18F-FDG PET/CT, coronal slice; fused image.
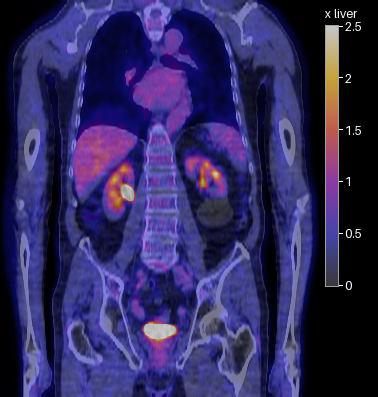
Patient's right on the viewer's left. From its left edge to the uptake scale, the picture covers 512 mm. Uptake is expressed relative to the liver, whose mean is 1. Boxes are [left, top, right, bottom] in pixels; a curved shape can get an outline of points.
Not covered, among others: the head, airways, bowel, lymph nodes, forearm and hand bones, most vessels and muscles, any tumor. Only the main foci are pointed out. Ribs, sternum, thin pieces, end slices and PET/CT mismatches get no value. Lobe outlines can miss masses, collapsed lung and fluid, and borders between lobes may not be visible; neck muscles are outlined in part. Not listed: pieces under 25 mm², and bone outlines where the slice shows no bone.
The plane lies in the middle of the trunk.
Urinary bladder, [145, 325, 171, 333], peak above 2.5 times the liver's mean, the top of the scale. Left kidney [185, 156, 228, 205]: mean uptake 1.1 times the liver's. Right kidney, [102, 166, 134, 221], mean uptake 1.2 times the liver's. Liver, [73, 125, 137, 202], mean uptake on this slice 1.0 times the whole liver's mean. Left lower lobe, [183, 91, 237, 127], mean uptake 0.3 times the liver's. The right lower lobe is at [78, 88, 148, 140], mean uptake 0.5 times the liver's. Right middle lobe, [83, 78, 125, 105], mean uptake 0.3 times the liver's. Left upper lobe, [166, 9, 232, 99], mean uptake 0.3 times the liver's. The right upper lobe is at [85, 13, 150, 83], mean uptake 0.3 times the liver's. Spleen [205, 122, 245, 171]: mean uptake 0.8 times the liver's. Left atrium, [137, 72, 179, 105], mean uptake 0.9 times the liver's. Aorta [166, 109, 185, 133] and [165, 28, 182, 52]: mean uptake 0.8 times the liver's. The left iliac vein is at [173, 266, 191, 287]. Pulmonary artery at [177, 56, 193, 65] and [127, 72, 132, 77]. The left deep back muscles are at [164, 0, 177, 5]. Right deep back muscles: [136, 0, 152, 8]. The left gluteus medius is at [231, 259, 257, 321], mean uptake 0.4 times the liver's. The right gluteus medius is at [64, 250, 89, 321], mean uptake 0.4 times the liver's. Left gluteus minimus [220, 275, 238, 324]: mean uptake 0.4 times the liver's. The right gluteus minimus is at [87, 272, 102, 321], mean uptake 0.5 times the liver's. The left psoas is at outline 178,175 192,221 200,238 203,268 206,272 209,272 210,269 218,265 220,259 224,259 227,256 226,265 219,268 214,274 206,274 205,277 198,277 195,274 182,246 182,209 179,205 180,188 177,183, mean uptake 0.4 times the liver's. Right psoas, outline 140,178 143,181 143,221 140,237 136,249 132,253 129,262 122,269 121,274 111,274 110,271 105,271 103,266 106,263 115,263 118,258 125,225 135,199, mean uptake 0.4 times the liver's. Left ilium, acetabulum and ischium, outline 236,244 241,244 247,250 249,258 242,258 241,262 238,262 227,272 222,281 219,302 227,315 225,318 215,318 214,321 209,321 205,325 205,330 211,334 208,343 198,343 197,346 193,346 189,355 186,356 182,368 176,368 177,356 187,349 190,331 196,315 198,305 196,291 199,281 202,278 209,278 210,275 215,275 223,266 228,266, mean uptake 0.3 times the liver's. Right ilium, acetabulum and ischium outline 82,238 88,238 91,255 96,259 98,265 102,266 105,272 115,275 116,278 120,278 122,281 121,312 126,322 130,343 142,363 137,371 134,368 130,368 129,359 124,355 123,350 116,346 115,341 111,340 109,334 105,333 101,327 100,309 103,305 103,281 96,266 89,262 89,259 79,246: mean uptake 0.4 times the liver's. Sacrum [144, 256, 175, 271]: mean uptake 0.8 times the liver's. Left femur [204, 316, 255, 396]: mean uptake 0.2 times the liver's. Right femur [67, 322, 101, 365]: mean uptake 0.2 times the liver's. The left humerus is at [279, 119, 294, 165] and [297, 197, 307, 208], mean uptake 0.2 times the liver's. Right humerus, [24, 128, 39, 171] and [18, 200, 22, 208], mean uptake 0.2 times the liver's. Left scapula at outline 244,0 255,3 255,8 251,8 250,12 244,16 241,25 244,37 251,38 251,43 248,46 242,43 239,25 233,18 230,18 229,15 218,15 217,12 210,12 209,8 204,8 202,5 202,3 205,3 206,6 211,6 212,9 219,9 220,13 230,13 231,16 235,16 236,13 240,12 242,6 246,5. The right scapula is at outline 80,0 85,0 82,5 86,9 104,9 110,3 111,5 108,12 92,12 88,16 86,24 83,24 76,34 77,49 75,52 68,52 67,44 72,44 75,40 75,31 78,25 86,21 86,16 82,9 77,8 76,5. The vertebrae (parts of 11 levels) are at [156, 0, 159, 2] and [145, 3, 170, 12] and [145, 13, 166, 33] and [152, 34, 159, 40] and [152, 125, 162, 130] and [147, 138, 171, 149] and [145, 153, 175, 168] and [146, 172, 175, 190] and [146, 194, 178, 212] and [144, 216, 177, 237] and [142, 238, 176, 255], mean uptake 0.6 times the liver's. Right ribs: [137, 13, 145, 21] and [97, 19, 106, 27] and [86, 41, 91, 52] and [81, 63, 85, 74] and [79, 81, 83, 90] and [78, 97, 82, 105] and [75, 116, 79, 127] and [72, 141, 74, 149] and [69, 166, 71, 177] and [72, 200, 75, 205]. Left ribs at [165, 16, 170, 24] and [215, 25, 222, 33] and [226, 44, 230, 55] and [230, 63, 235, 74] and [231, 78, 236, 87] and [233, 94, 237, 102] and [236, 113, 240, 124] and [242, 134, 247, 146] and [249, 163, 252, 171].
On PET there is increased uptake at [201, 178, 204, 187] and [213, 172, 217, 177], in or next to the left kidney (brightest of these: peak above 2.5 times the liver's mean, the top of the scale). Increased uptake in or close to the right kidney lies at [113, 178, 115, 180] and [121, 184, 133, 199]; brightest of these: peak above 2.5 times the liver's mean, the top of the scale.